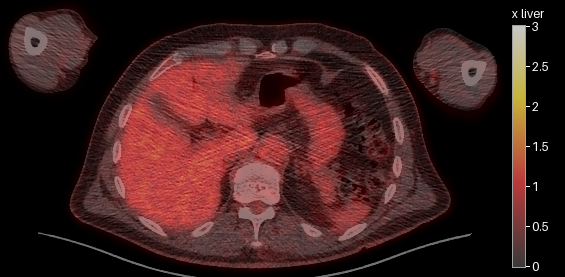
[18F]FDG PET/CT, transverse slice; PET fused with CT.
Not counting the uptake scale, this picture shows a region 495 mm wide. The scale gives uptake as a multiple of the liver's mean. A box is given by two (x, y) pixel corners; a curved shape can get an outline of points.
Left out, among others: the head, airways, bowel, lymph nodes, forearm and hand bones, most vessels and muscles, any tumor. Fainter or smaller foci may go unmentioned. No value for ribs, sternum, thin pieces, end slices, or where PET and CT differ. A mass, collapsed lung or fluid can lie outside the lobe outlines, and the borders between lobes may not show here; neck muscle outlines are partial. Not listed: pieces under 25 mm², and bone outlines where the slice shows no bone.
The slice passes through the abdomen.
Right adrenal gland at (223, 164)-(230, 171). Liver (120, 60)-(259, 228): mean uptake on this slice 1.0 times the whole liver's mean. Pancreas (315, 170)-(339, 200): mean uptake 0.7 times the liver's. Spleen, (320, 200)-(371, 229), mean uptake 0.7 times the liver's. Stomach (249, 69)-(345, 168): mean uptake 0.6 times the liver's. The aorta is at (260, 135)-(288, 165), mean uptake 0.9 times the liver's. Inferior vena cava at (223, 147)-(245, 162). The portal and splenic vein is at (200, 132)-(216, 145). The left deep back muscles are at (262, 219)-(318, 252), mean uptake 0.3 times the liver's. Right deep back muscles (196, 218)-(252, 251): mean uptake 0.3 times the liver's. The left humerus is at (461, 60)-(485, 85), mean uptake 0.2 times the liver's. Right humerus (24, 27)-(46, 55): mean uptake 0.1 times the liver's. Sternum: (261, 52)-(274, 57). Vertebra, (233, 164)-(279, 203) and outline (267, 210) (270, 210) (273, 215) (270, 218) (265, 218) (259, 224) (256, 238) (254, 237) (253, 222) (249, 218) (239, 217) (239, 212) (261, 215), mean uptake 0.5 times the liver's. The right ribs are at (151, 55)-(179, 78) and (119, 104)-(130, 126) and (113, 141)-(119, 161) and (114, 176)-(124, 195) and (139, 216)-(164, 235) and (193, 222)-(212, 235). The left ribs are at (365, 65)-(386, 92) and (393, 118)-(403, 141) and (393, 156)-(401, 175) and (385, 184)-(395, 201) and (340, 224)-(366, 238) and (302, 224)-(321, 235).